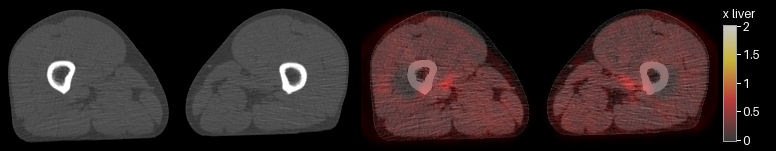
FDG PET/CT, transverse slice (bone window); left: CT; right: fused PET/CT.
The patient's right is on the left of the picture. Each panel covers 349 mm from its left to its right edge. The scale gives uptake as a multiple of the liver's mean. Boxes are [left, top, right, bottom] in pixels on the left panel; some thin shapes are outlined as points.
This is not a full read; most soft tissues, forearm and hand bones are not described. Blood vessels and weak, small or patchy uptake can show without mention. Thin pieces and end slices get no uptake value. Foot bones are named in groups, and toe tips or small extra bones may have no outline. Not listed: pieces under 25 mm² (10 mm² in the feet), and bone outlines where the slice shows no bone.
Thighs.
[{"structure": "left femur", "location": "[279, 61, 307, 94]", "uptake": "about 0.2 x liver"}, {"structure": "right femur", "location": "[46, 60, 75, 94]", "uptake": "about 0.2 x liver"}]